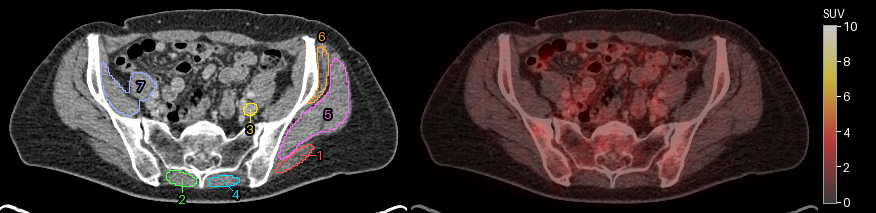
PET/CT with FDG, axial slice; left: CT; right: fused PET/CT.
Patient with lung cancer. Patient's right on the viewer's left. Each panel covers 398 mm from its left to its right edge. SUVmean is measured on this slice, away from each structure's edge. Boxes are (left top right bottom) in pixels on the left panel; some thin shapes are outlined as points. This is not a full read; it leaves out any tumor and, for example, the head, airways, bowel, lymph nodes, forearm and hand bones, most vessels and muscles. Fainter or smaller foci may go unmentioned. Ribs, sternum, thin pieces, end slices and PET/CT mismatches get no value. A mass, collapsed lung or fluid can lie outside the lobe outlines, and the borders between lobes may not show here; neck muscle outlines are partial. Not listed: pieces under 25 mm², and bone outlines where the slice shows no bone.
Pelvis.
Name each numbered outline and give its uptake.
1: left gluteus maximus, SUVmean 0.7
2: right deep back muscles, SUVmean 0.9
3: left iliac vein
4: left deep back muscles
5: left gluteus medius, SUVmean 0.9
6: left gluteus minimus, SUVmean 0.8
7: right iliopsoas, SUVmean 0.9
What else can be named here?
Left iliac artery: (246 90 251 97)
Right iliac artery: (152 90 159 97)
Right iliac vein: (146 100 157 109)
Right gluteus maximus: outline 87,140 105,144 122,155 128,163 129,172 96,154 87,145; SUVmean 0.8
Right gluteus medius: outline 64,61 68,61 69,80 74,91 119,135 125,151 69,125 58,114 53,102 53,84; SUVmean 0.8
Right gluteus minimus: outline 81,47 85,49 85,82 99,106 90,103 73,82 73,67; SUVmean 0.8
Left iliacus: outline 301,47 305,49 305,71 296,102 279,117 270,119 266,114 267,107 276,103 289,85 295,56; SUVmean 0.8
Left psoas: (250 72 274 105); SUVmean 1.3
Left ilium: outline 306,36 314,40 316,89 283,130 265,182 250,186 246,163 260,148 264,131 261,126 283,118 295,105 303,88; SUVmean 1.7
Right ilium: outline 90,33 97,35 100,85 105,99 120,115 140,121 140,146 156,161 159,169 157,185 140,179 109,112 90,91 87,83 87,36; SUVmean 1.7
Sacrum: (143 120 262 185); SUVmean 1.6